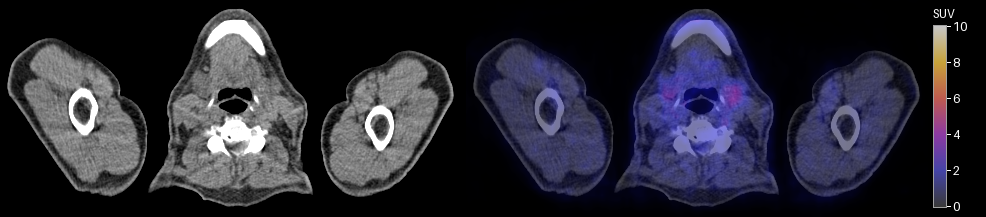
PET/CT with FDG, axial slice; left: CT; right: fused PET/CT.
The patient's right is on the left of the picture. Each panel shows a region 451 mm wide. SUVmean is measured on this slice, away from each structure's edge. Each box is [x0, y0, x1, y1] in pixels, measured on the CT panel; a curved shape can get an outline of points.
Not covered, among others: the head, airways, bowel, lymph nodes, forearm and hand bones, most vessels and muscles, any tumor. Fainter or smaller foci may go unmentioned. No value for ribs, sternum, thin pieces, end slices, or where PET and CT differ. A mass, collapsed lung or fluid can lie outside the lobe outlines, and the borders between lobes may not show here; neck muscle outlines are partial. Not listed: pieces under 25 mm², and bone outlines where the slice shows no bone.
Level of the middle cervical spine.
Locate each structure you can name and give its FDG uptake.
The left humerus is at [365, 106, 393, 151], mean SUV 0.6. The right humerus is at [69, 89, 97, 135], mean SUV 0.8. The cervical vertebrae (parts of two levels) are at [206, 121, 267, 140] and [251, 135, 264, 144] and [208, 136, 222, 151] and [245, 144, 264, 152] and [217, 149, 227, 154], mean SUV 1.4.
There is a focus of increased uptake at the level of the middle of the neck, left of the midline, in front of the spine (SUV up to 3.7 here), at [262, 87, 273, 103].